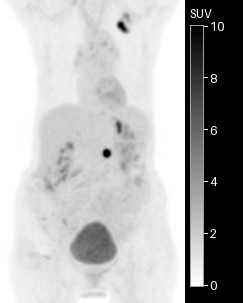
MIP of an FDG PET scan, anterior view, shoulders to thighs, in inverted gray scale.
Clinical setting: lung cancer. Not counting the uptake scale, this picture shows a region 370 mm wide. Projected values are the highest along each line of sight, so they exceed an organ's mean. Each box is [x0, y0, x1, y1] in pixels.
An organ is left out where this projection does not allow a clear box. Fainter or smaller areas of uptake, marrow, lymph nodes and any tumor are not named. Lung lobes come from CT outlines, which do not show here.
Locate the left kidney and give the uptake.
At [111, 120, 139, 183]; peak SUV 4.2 in this picture.
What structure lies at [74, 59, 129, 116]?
Heart, peak SUV 3.5 in this picture.
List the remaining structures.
Urinary bladder: [70, 230, 118, 266]; peak SUV 6.6 in this picture
Right kidney: [53, 138, 77, 188]; peak SUV 5.1 in this picture
Spleen: [113, 105, 151, 152]; projected value about SUV 1.7
Liver: [30, 104, 123, 183]; projected value about SUV 1.9
There is a focus of increased uptake in the left lung field, in or next to the left upper lobe (peak above SUV 10, the top of the scale), at [115, 11, 130, 33].
There is also increased uptake at [78, 221, 110, 235] and [101, 148, 112, 159] on this projection (highest among them: peak above SUV 10, the top of the scale).